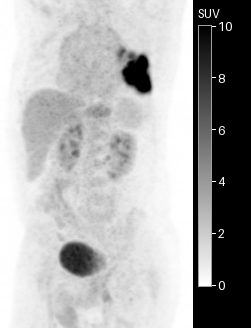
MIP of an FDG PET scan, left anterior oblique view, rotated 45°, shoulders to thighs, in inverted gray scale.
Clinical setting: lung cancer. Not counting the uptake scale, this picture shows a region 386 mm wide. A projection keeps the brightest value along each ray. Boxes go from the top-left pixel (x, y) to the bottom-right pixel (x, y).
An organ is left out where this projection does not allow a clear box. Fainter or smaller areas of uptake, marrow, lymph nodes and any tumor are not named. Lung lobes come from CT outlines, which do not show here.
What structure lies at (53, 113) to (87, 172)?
Right kidney, peak SUV 6.1 in this picture.
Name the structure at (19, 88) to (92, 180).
Liver, projected value about SUV 2.9.
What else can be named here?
Urinary bladder: (57, 240) to (106, 279); peak SUV 8.9 in this picture
Heart: (52, 56) to (118, 102); peak SUV 3.5 in this picture
Left kidney: (103, 126) to (138, 183); peak SUV 5.9 in this picture
Spleen: (103, 95) to (147, 130); projected value about SUV 2.1
An area of increased uptake lies in the chest, left of the midline, covering (115, 44) to (153, 96); peak over SUV 10, where the scale ends.